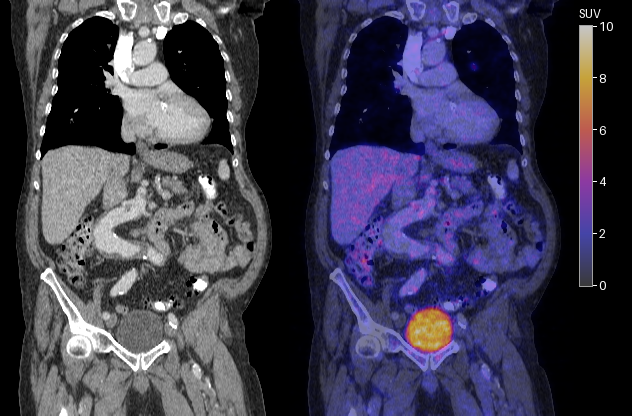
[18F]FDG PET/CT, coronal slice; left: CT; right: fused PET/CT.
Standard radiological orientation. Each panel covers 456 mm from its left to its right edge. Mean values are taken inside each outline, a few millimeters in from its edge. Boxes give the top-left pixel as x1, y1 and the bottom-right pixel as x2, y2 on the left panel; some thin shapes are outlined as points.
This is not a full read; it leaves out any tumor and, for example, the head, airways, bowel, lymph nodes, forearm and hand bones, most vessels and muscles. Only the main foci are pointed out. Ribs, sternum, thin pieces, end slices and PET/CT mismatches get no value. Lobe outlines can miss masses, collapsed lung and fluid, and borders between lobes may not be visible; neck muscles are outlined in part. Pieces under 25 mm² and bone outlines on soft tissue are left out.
The plane lies in the middle of the trunk.
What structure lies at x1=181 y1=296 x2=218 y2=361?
Left iliopsoas, SUVmean about 1.0.
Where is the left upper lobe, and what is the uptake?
At x1=164 y1=21 x2=226 y2=117 and x1=225 y1=139 x2=230 y2=143; SUVmean about 0.5, well below the liver.
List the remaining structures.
Right iliopsoas: x1=60 y1=283 x2=100 y2=325 and x1=67 y1=362 x2=83 y2=381; SUVmean about 0.8
Right ilium, acetabulum and pubic bone: outline 46,268 51,268 55,280 77,309 84,322 104,330 124,349 133,354 138,354 136,370 133,370 114,351 98,351 83,336 70,331 68,315 63,310 56,292 40,276; SUVmean about 1.6
Myocardium: outline 176,94 186,94 194,97 210,114 210,128 201,140 190,141 189,143 167,143 154,138 152,134 153,127 167,137 189,137 197,133 203,125 204,118 201,112 192,104 184,100 169,102 168,99; SUVmean about 1.5, below the liver
Right iliac vein: x1=105 y1=315 x2=116 y2=327; SUVmean about 0.7, well below the liver
Pancreas: x1=162 y1=178 x2=186 y2=196; SUVmean about 1.9, below the liver
Left ribs: x1=174 y1=13 x2=187 y2=21 and x1=197 y1=19 x2=205 y2=25 and x1=213 y1=36 x2=221 y2=42 and x1=221 y1=52 x2=227 y2=61 and x1=225 y1=71 x2=229 y2=81 and x1=225 y1=90 x2=230 y2=100 and x1=226 y1=112 x2=232 y2=123 and x1=231 y1=135 x2=235 y2=145 and x1=233 y1=159 x2=236 y2=166
Right gluteus medius: x1=35 y1=292 x2=48 y2=340; SUVmean about 0.8
Right clavicle: x1=117 y1=0 x2=135 y2=20; SUVmean about 1.8
Right upper lobe: x1=58 y1=17 x2=117 y2=80; SUVmean about 0.5, well below the liver
Right gluteus minimus: x1=46 y1=285 x2=63 y2=342; SUVmean about 0.8
Portal and splenic vein: x1=159 y1=187 x2=169 y2=198
Left iliac or femoral artery: x1=168 y1=313 x2=177 y2=327
Urinary bladder: x1=117 y1=313 x2=161 y2=351; peak SUV 9.9 in this picture
Right ribs: x1=96 y1=11 x2=114 y2=18 and x1=72 y1=19 x2=81 y2=27 and x1=60 y1=34 x2=67 y2=42 and x1=54 y1=51 x2=60 y2=59 and x1=52 y1=69 x2=57 y2=78 and x1=52 y1=86 x2=56 y2=95 and x1=45 y1=103 x2=50 y2=113 and x1=40 y1=126 x2=44 y2=136 and x1=35 y1=150 x2=39 y2=158 and x1=34 y1=182 x2=37 y2=188
Right iliac artery: x1=110 y1=270 x2=134 y2=295 and x1=103 y1=311 x2=109 y2=319; SUVmean about 2.2, below the liver
Spleen: x1=218 y1=159 x2=228 y2=179; SUVmean about 1.6, below the liver
Pulmonary artery: x1=129 y1=62 x2=166 y2=85; SUVmean about 1.9, below the liver
Left atrium: x1=125 y1=90 x2=164 y2=125; SUVmean about 1.9, below the liver
Right lower lobe: x1=40 y1=88 x2=134 y2=156; SUVmean about 0.4, well below the liver
Right middle lobe: x1=57 y1=75 x2=108 y2=96; SUVmean about 0.5, well below the liver
Aorta: outline 138,189 142,189 144,193 144,211 133,218 117,220 111,226 101,228 98,224 101,217 109,212 114,212 117,208 128,206 129,202 136,196 and x1=132 y1=41 x2=155 y2=65 and x1=148 y1=247 x2=156 y2=258; SUVmean about 2.3, similar to the liver
Left external iliac or femoral vein: x1=165 y1=324 x2=175 y2=336; SUVmean about 1.4, below the liver
Inferior vena cava: x1=103 y1=156 x2=125 y2=209 and x1=120 y1=120 x2=135 y2=143 and x1=110 y1=208 x2=116 y2=211; SUVmean about 2.1, below the liver
Left clavicle: x1=154 y1=2 x2=169 y2=21; SUVmean about 1.9
Left ventricle: x1=154 y1=101 x2=203 y2=136; SUVmean about 1.9, below the liver
Stomach: x1=143 y1=152 x2=191 y2=173; SUVmean about 2.2, below the liver
Right atrium: x1=123 y1=114 x2=144 y2=132; SUVmean about 1.5, below the liver
Liver: x1=41 y1=146 x2=112 y2=243 and x1=122 y1=157 x2=128 y2=177; SUVmean about 2.6
Left pubic bone: x1=141 y1=341 x2=168 y2=370; SUVmean about 2.4
Right femur: x1=67 y1=334 x2=91 y2=357 and x1=59 y1=407 x2=66 y2=415; SUVmean about 0.9
Left femoral artery: x1=192 y1=364 x2=197 y2=368
Left lower lobe: x1=204 y1=112 x2=232 y2=153 and x1=155 y1=144 x2=165 y2=149; SUVmean about 0.5, well below the liver
Further areas of uptake in the abdomen or pelvis: x1=72 y1=259 x2=77 y2=263; peak SUV 5.2 in this picture.